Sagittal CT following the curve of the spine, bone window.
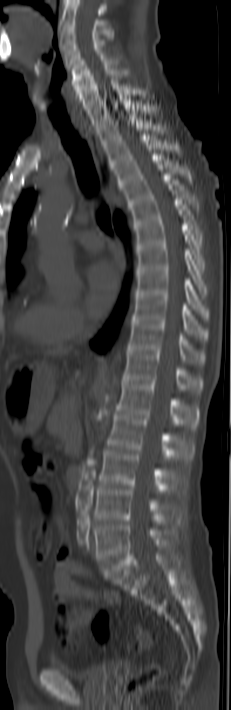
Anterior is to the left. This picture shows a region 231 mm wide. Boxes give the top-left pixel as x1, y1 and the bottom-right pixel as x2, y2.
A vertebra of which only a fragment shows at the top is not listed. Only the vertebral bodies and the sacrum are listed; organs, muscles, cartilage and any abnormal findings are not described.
Vertebral bodies, top to bottom:
- C2: x1=59 y1=0 x2=79 y2=29 (cut by the top edge)
- C3: x1=60 y1=30 x2=75 y2=46
- C4: x1=65 y1=49 x2=79 y2=64
- C5: x1=72 y1=63 x2=87 y2=76
- C6: x1=74 y1=75 x2=93 y2=91
- C7: x1=82 y1=90 x2=97 y2=106
- T1: x1=90 y1=105 x2=107 y2=124
- T2: x1=97 y1=123 x2=119 y2=141
- T3: x1=106 y1=143 x2=129 y2=161
- T4: x1=114 y1=160 x2=140 y2=184
- T5: x1=123 y1=180 x2=150 y2=201
- T6: x1=131 y1=200 x2=158 y2=224
- T7: x1=136 y1=224 x2=164 y2=244
- T8: x1=138 y1=250 x2=167 y2=269
- T9: x1=137 y1=274 x2=168 y2=294
- T10: x1=135 y1=299 x2=166 y2=319
- T11: x1=129 y1=325 x2=163 y2=349
- T12: x1=124 y1=355 x2=157 y2=381
- L1: x1=120 y1=385 x2=153 y2=414
- L2: x1=109 y1=415 x2=146 y2=449
- L3: x1=102 y1=450 x2=139 y2=484
- L4: x1=96 y1=490 x2=132 y2=519
- L5: x1=95 y1=525 x2=129 y2=559
- Sacrum and coccyx: x1=103 y1=550 x2=204 y2=699